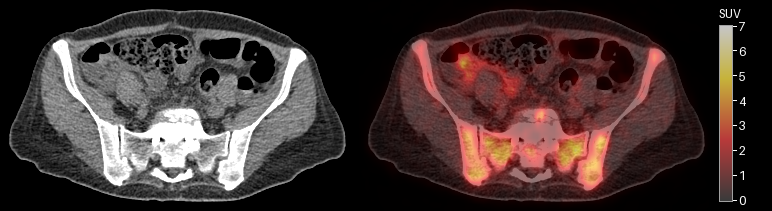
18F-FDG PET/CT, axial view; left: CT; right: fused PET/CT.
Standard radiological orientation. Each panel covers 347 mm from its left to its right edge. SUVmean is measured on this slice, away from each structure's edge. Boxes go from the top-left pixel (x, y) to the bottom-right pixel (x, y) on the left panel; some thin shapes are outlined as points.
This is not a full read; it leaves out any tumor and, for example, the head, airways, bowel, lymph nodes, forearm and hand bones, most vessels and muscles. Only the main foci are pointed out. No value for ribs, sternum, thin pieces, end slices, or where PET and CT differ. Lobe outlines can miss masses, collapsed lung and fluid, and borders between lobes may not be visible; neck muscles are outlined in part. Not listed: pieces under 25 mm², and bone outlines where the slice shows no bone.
Pelvis.
Structures:
- Left iliac vein: (207, 102) to (224, 117)
- Right iliac vein: (136, 98) to (146, 109)
- Left deep back muscles: (181, 179) to (210, 191)
- Right deep back muscles: (136, 173) to (163, 188); SUVmean about 0.8
- Right gluteus maximus: (76, 152) to (98, 168)
- Left gluteus medius: (247, 73) to (314, 169); SUVmean about 0.6
- Right gluteus medius: (41, 73) to (101, 160); SUVmean about 0.6
- Right gluteus minimus: (54, 59) to (63, 83)
- Left iliacus: outline (282, 64) (283, 84) (277, 97) (246, 123) (241, 126) (233, 124) (236, 113) (273, 83); SUVmean about 0.8
- Left psoas: (215, 76) to (240, 106); SUVmean about 0.8
- Right iliacus: outline (74, 72) (80, 73) (87, 85) (112, 102) (117, 120) (108, 120) (96, 111) (79, 91); SUVmean about 0.7
- Right psoas: (115, 72) to (141, 103); SUVmean about 1.0
- Left hip bone: outline (292, 49) (301, 50) (304, 58) (292, 73) (286, 97) (255, 125) (247, 142) (243, 180) (234, 188) (225, 189) (219, 181) (218, 169) (230, 154) (231, 135) (254, 122) (278, 97); SUVmean about 3.4
- Right hip bone: outline (59, 39) (66, 41) (78, 91) (102, 119) (117, 125) (118, 152) (130, 169) (121, 185) (111, 183) (104, 174) (98, 124) (65, 83) (61, 58) (53, 48); SUVmean about 3.2
- Sacrum: (121, 122) to (229, 172) and (151, 169) to (190, 181); SUVmean about 2.6
- Vertebra: (170, 109) to (197, 117)